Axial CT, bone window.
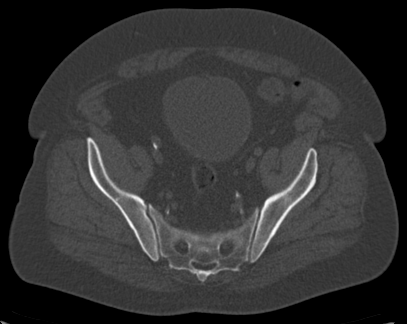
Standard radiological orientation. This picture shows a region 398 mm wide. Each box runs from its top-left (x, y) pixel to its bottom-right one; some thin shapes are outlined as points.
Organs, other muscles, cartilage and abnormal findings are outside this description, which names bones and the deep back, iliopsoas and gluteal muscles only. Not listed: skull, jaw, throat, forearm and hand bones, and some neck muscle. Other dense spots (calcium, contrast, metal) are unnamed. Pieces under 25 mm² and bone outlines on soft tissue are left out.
Pelvic level.
Anatomy:
Left iliac bone: outline (308, 148) (315, 148) (316, 152) (315, 183) (282, 219) (264, 251) (251, 261) (251, 245) (266, 198) (293, 180)
Right iliac bone: outline (88, 138) (98, 145) (108, 175) (144, 201) (145, 211) (155, 230) (156, 260) (143, 251) (125, 216) (94, 183) (88, 167)
Sacrum: (150, 207) to (256, 281)
Left paraspinal muscles: (220, 275) to (232, 281)
Right paraspinal muscles: (174, 272) to (193, 281)
Left gluteus maximus: (248, 238) to (350, 284)
Right gluteus maximus: (48, 228) to (162, 288)
Left gluteus medius: (282, 156) to (362, 238)
Right gluteus medius: (48, 147) to (130, 238)
Left gluteus minimus: outline (327, 150) (341, 156) (329, 186) (309, 207) (296, 211) (296, 205) (316, 186) (319, 156)
Right gluteus minimus: outline (73, 141) (81, 142) (84, 147) (88, 175) (112, 202) (115, 211) (97, 203) (83, 189) (69, 154) (69, 144)
Left iliopsoas muscle: (259, 130) to (315, 191)
Right iliopsoas muscle: (93, 130) to (149, 191)